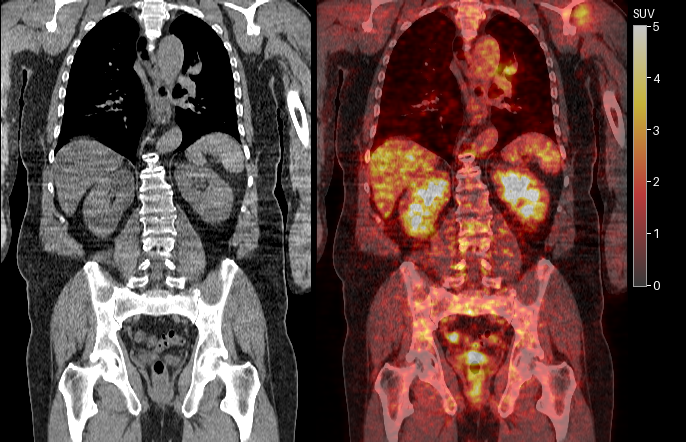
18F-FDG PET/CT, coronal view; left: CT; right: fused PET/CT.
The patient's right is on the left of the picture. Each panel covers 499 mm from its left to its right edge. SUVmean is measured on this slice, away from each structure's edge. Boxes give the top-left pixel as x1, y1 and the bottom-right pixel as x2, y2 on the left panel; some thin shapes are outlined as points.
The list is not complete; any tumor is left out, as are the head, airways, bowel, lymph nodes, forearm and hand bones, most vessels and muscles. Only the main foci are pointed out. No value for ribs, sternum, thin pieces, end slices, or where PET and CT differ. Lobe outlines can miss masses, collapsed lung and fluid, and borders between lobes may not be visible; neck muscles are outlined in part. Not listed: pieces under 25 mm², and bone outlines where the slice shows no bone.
The plane lies in the back part of the trunk.
The left kidney is at x1=176 y1=165 x2=231 y2=222, SUVmean 4.5. Right kidney, x1=83 y1=170 x2=133 y2=235, SUVmean 4.0. Liver x1=53 y1=140 x2=121 y2=214: SUVmean 2.7. Left lower lobe x1=175 y1=86 x2=238 y2=149 and x1=173 y1=86 x2=181 y2=96: SUVmean 0.7. The right lower lobe is at x1=54 y1=77 x2=145 y2=162, SUVmean 0.8. The right middle lobe is at x1=65 y1=99 x2=68 y2=102. The left upper lobe is at x1=169 y1=15 x2=232 y2=85, SUVmean 0.6. The right upper lobe is at x1=65 y1=13 x2=138 y2=100, SUVmean 0.6. Spleen, x1=185 y1=133 x2=243 y2=173, SUVmean 2.2. The aorta is at x1=157 y1=36 x2=182 y2=91 and x1=155 y1=125 x2=181 y2=153, SUVmean 2.1. Pulmonary artery at x1=181 y1=77 x2=194 y2=95. The left gluteus medius is at x1=229 y1=272 x2=262 y2=357, SUVmean 0.9. The right gluteus medius is at x1=51 y1=270 x2=86 y2=372, SUVmean 0.9. Left gluteus minimus x1=221 y1=309 x2=237 y2=359: SUVmean 1.2. Right gluteus minimus, outline 90,313 95,318 95,340 93,341 92,351 85,359 73,362 82,355, SUVmean 1.1. Left psoas x1=175 y1=210 x2=203 y2=272: SUVmean 1.5. The left iliopsoas is at x1=200 y1=275 x2=217 y2=299. The right psoas is at x1=115 y1=210 x2=139 y2=271, SUVmean 1.4. Left ilium, acetabulum and ischium, outline 225,258 229,258 237,266 222,307 219,322 222,344 227,352 226,357 213,361 215,375 213,379 204,384 201,396 196,403 196,411 189,417 185,417 182,411 183,397 190,389 193,361 200,336 195,323 197,300 199,298 209,305 220,297 222,291 220,272 222,260, SUVmean 1.8. Right ilium, acetabulum and ischium outline 88,260 96,262 98,271 109,285 98,288 101,300 104,302 109,300 113,293 113,287 116,287 114,308 112,309 112,316 118,326 115,330 115,338 123,356 129,387 140,403 137,415 129,411 127,399 120,388 104,377 106,363 97,364 99,361 97,359 94,360 91,355 96,342 97,320 87,275 83,269: SUVmean 1.7. Sacrum, x1=115 y1=287 x2=195 y2=323, SUVmean 2.3. Left femur x1=203 y1=352 x2=259 y2=441: SUVmean 1.2. Right femur, x1=58 y1=354 x2=115 y2=441, SUVmean 1.1. Left humerus x1=287 y1=90 x2=307 y2=145: SUVmean 0.9. The left scapula is at outline 255,0 270,1 260,3 255,7 252,23 257,24 259,31 257,35 248,35 246,17 239,10 226,4 247,7 250,4 254,4, SUVmean 1.8. The right scapula is at outline 55,0 86,1 71,1 60,6 55,15 55,27 53,31 49,31 46,27 46,22 50,21 54,16, SUVmean 1.3. The vertebrae (parts of 12 levels) are at x1=144 y1=0 x2=162 y2=1 and x1=141 y1=4 x2=164 y2=18 and x1=144 y1=19 x2=161 y2=35 and x1=146 y1=34 x2=157 y2=40 and x1=149 y1=45 x2=152 y2=48 and x1=143 y1=154 x2=154 y2=156 and x1=141 y1=157 x2=161 y2=173 and x1=140 y1=170 x2=168 y2=190 and x1=140 y1=191 x2=174 y2=213 and x1=141 y1=215 x2=175 y2=235 and x1=143 y1=238 x2=173 y2=254 and x1=139 y1=258 x2=148 y2=269 and x1=165 y1=258 x2=174 y2=269 and x1=127 y1=275 x2=147 y2=287 and x1=166 y1=275 x2=184 y2=287, SUVmean 2.1. Right ribs: x1=136 y1=2 x2=140 y2=6 and x1=103 y1=7 x2=119 y2=16 and x1=84 y1=22 x2=93 y2=29 and x1=73 y1=41 x2=79 y2=46 and x1=66 y1=56 x2=72 y2=63 and x1=63 y1=71 x2=67 y2=81 and x1=59 y1=88 x2=64 y2=98 and x1=58 y1=105 x2=62 y2=115 and x1=54 y1=125 x2=59 y2=138 and x1=49 y1=150 x2=53 y2=162 and x1=48 y1=182 x2=51 y2=190 and x1=60 y1=215 x2=64 y2=220. The left ribs are at x1=167 y1=4 x2=171 y2=8 and x1=181 y1=6 x2=203 y2=16 and x1=167 y1=13 x2=168 y2=18 and x1=212 y1=24 x2=221 y2=33 and x1=224 y1=43 x2=231 y2=50 and x1=230 y1=58 x2=235 y2=66 and x1=233 y1=71 x2=238 y2=81 and x1=235 y1=88 x2=240 y2=98 and x1=236 y1=105 x2=242 y2=115 and x1=238 y1=125 x2=243 y2=136 and x1=244 y1=146 x2=248 y2=158 and x1=249 y1=176 x2=251 y2=184 and x1=241 y1=206 x2=245 y2=211.
Increased uptake in or close to the left kidney lies at x1=185 y1=172 x2=222 y2=216; peak above SUV 5, the top of the scale. On PET there is increased uptake at x1=90 y1=204 x2=113 y2=229 and x1=99 y1=180 x2=130 y2=207, in or next to the right kidney (brightest of these: peak above SUV 5, the top of the scale).
There is a focus of increased uptake in the chest, left of the midline, next to the left upper lobe (peak SUV 4.4 in this picture), at x1=188 y1=67 x2=198 y2=74. There is a focus of increased uptake at the level of the lower neck, 18 cm left of the midline (peak SUV 3.6 in this picture), at x1=260 y1=9 x2=270 y2=16.
There is increased uptake outside the named organs at x1=132 y1=333 x2=140 y2=342 and x1=156 y1=386 x2=161 y2=394 (highest among them: peak above SUV 5, the top of the scale). Uptake is also increased at x1=151 y1=350 x2=168 y2=364 (peak above SUV 5, the top of the scale).